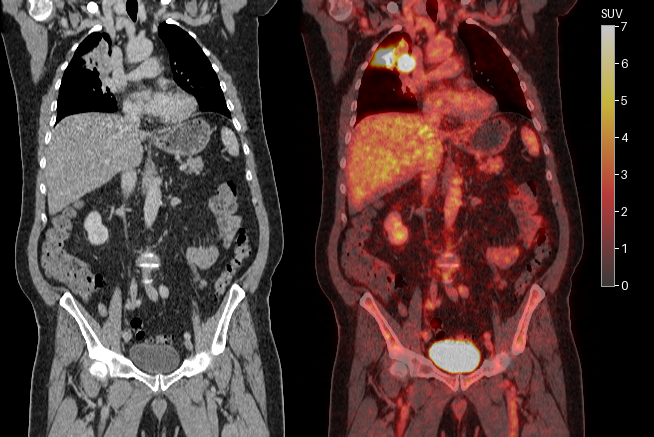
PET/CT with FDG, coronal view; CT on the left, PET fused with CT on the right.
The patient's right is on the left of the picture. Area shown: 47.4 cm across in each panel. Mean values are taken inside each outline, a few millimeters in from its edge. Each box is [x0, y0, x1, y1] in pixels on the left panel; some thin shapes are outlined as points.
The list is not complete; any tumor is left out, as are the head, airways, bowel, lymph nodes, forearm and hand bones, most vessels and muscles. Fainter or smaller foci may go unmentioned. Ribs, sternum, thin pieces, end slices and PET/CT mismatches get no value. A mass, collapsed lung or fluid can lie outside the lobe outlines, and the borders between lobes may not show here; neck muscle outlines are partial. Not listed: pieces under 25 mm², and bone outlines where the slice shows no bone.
The plane lies in the middle of the trunk.
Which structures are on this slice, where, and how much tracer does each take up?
| Structure | Location | Uptake |
|---|---|---|
| urinary bladder | [129, 343, 178, 372] | peak over SUV 7, where the scale ends |
| right kidney | [82, 210, 107, 245] | SUVmean about 3.4 |
| liver | [45, 113, 147, 213] and [159, 128, 169, 132] | SUVmean about 3.3 |
| left lower lobe | [199, 103, 229, 117] | - |
| right lower lobe | [56, 94, 116, 123] | SUVmean about 0.7 |
| right middle lobe | [59, 75, 116, 104] | SUVmean about 0.8 |
| left upper lobe | [157, 23, 224, 106] | SUVmean about 0.6 |
| right upper lobe | [63, 66, 98, 78] and outline 93,32 107,34 109,38 109,46 107,39 103,35 99,35 97,38 95,38 94,42 85,42 84,44 80,44 | - |
| pancreas | [187, 158, 203, 173] | SUVmean about 2.8 |
| spleen | [220, 128, 238, 157] | SUVmean about 2.8 |
| stomach | [153, 118, 210, 157] | SUVmean about 1.1 |
| left thyroid lobe | [137, 4, 145, 22] | - |
| right thyroid lobe | [114, 0, 125, 14] | - |
| myocardium | outline 175,88 189,94 195,101 195,108 188,119 184,121 164,123 159,118 174,118 184,113 187,108 187,103 183,98 170,93 | SUVmean about 1.9 |
| left atrium | [132, 90, 167, 115] | SUVmean about 2.6 |
| right atrium | [123, 101, 140, 115] | SUVmean about 2.1 |
| left ventricle | [159, 94, 186, 117] | SUVmean about 2.3 |
| aorta | [143, 178, 160, 224] and [127, 39, 152, 61] | SUVmean about 2.9 |
| left iliac artery | [159, 285, 168, 297] | - |
| left external iliac artery | [184, 332, 189, 338] | - |
| right iliac artery | [125, 302, 131, 308] | - |
| right external iliac artery | [122, 332, 127, 337] | - |
| left iliac vein | [146, 287, 156, 301] | - |
| left external iliac vein | [184, 338, 191, 350] | - |
| right iliac vein | [129, 281, 136, 303] | - |
| right external iliac vein | [124, 332, 130, 340] | - |
| inferior vena cava | [121, 161, 135, 192] and [124, 114, 140, 128] | SUVmean about 2.6 |
| portal and splenic vein | [179, 165, 187, 170] and [103, 159, 109, 164] | - |
| pulmonary artery | [126, 58, 160, 80] | SUVmean about 2.5 |
| left gluteus medius | [239, 300, 253, 348] | SUVmean about 1.1 |
| right gluteus medius | [54, 321, 69, 353] | SUVmean about 0.8 |
| left gluteus minimus | [228, 311, 242, 353] | SUVmean about 1.1 |
| right gluteus minimus | [65, 311, 81, 353] | SUVmean about 0.8 |
| left iliopsoas | [192, 293, 227, 350] and [214, 366, 230, 389] | SUVmean about 1.0 |
| right iliopsoas | [80, 291, 121, 350] and [82, 379, 98, 397] | SUVmean about 1.1 |
| left ilium | outline 233,283 236,283 242,289 243,295 230,313 222,352 212,353 212,341 218,323 225,312 | SUVmean about 2.5 |
| left hip bone | outline 202,351 205,351 210,356 207,367 189,376 183,374 162,391 159,377 161,375 169,375 180,368 186,358 191,358 | SUVmean about 2.0 |
| right hip bone | outline 65,291 69,291 81,316 90,326 100,344 110,351 122,354 130,360 130,363 135,368 146,375 156,377 156,382 158,383 156,391 153,391 148,385 134,376 128,376 127,378 126,376 110,376 110,369 107,365 106,368 101,361 98,361 95,357 90,357 87,343 79,324 70,311 60,303 60,298 | SUVmean about 2.0 |
| left clavicle | [161, 0, 169, 3] | - |
| right clavicle | [87, 2, 97, 12] | - |
| right femur | [89, 362, 106, 378] | - |
| right humerus | [29, 0, 51, 20] | SUVmean about 1.1 |
| vertebrae (parts of two levels) | [143, 251, 152, 256] and [138, 263, 158, 269] and [142, 276, 151, 282] | - |
| right ribs | [88, 24, 100, 33] and [71, 43, 77, 50] and [61, 62, 67, 68] and [56, 79, 60, 89] and [51, 101, 56, 110] and [49, 116, 55, 125] and [45, 133, 50, 143] and [40, 158, 44, 168] and [40, 184, 44, 192] and [41, 214, 45, 220] | - |
| left ribs | [166, 19, 178, 25] and [189, 32, 195, 38] and [203, 47, 208, 55] and [212, 64, 217, 72] and [220, 81, 224, 91] and [226, 99, 232, 110] and [233, 118, 239, 128] and [243, 144, 248, 153] and [247, 171, 250, 179] | - |
Increased uptake in or close to the right kidney lies at [98, 234, 101, 237]; peak SUV 5.2 in this picture.
An area of increased uptake lies in the chest, right of the midline, next to the right upper lobe, covering [71, 47, 114, 70]; peak over SUV 7, where the scale ends. There is a focus of increased uptake in the chest, right of the midline, next to the right upper lobe (peak SUV 4.8 in this picture), at [99, 41, 103, 46].